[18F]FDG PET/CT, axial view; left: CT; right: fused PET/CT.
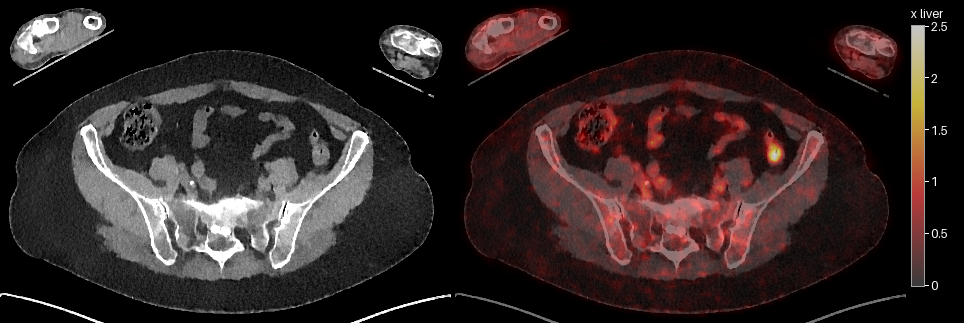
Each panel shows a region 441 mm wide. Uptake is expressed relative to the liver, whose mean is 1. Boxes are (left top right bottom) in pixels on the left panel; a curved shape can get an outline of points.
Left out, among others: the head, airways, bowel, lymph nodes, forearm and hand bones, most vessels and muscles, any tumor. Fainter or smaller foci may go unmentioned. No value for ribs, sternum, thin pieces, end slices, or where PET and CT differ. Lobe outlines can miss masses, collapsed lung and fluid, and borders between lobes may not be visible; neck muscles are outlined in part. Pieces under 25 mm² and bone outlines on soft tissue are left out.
Pelvis.
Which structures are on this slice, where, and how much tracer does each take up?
Left iliac artery: (264 162 269 169). Right iliac artery: (180 164 185 172). Left iliac vein at (258 177 269 190). Right iliac vein: (181 173 191 186). Left deep back muscles (227 253 265 277): mean uptake 0.2 times the liver's. Right deep back muscles (181 254 215 278): mean uptake 0.2 times the liver's. Left gluteus maximus (295 234 334 264): mean uptake 0.2 times the liver's. The right gluteus maximus is at (95 224 155 266), mean uptake 0.2 times the liver's. The left gluteus medius is at outline 366,151 371,156 371,175 359,203 325,232 301,240 301,230 310,211 346,180, mean uptake 0.2 times the liver's. Right gluteus medius, outline 78,157 88,162 99,176 131,202 145,222 143,237 113,223 87,201 73,173 73,161, mean uptake 0.2 times the liver's. The left iliopsoas is at outline 346,147 339,173 302,198 293,200 288,193 278,192 270,183 267,170 278,159 288,159 294,164 294,184 299,185 309,174 329,170, mean uptake 0.2 times the liver's. Right iliopsoas, (110 157 183 195), mean uptake 0.2 times the liver's. Left ilium, outline 357,130 368,136 359,160 342,180 312,202 295,234 289,260 275,269 269,253 275,244 275,228 281,224 287,202 299,204 306,201 340,173 353,131, mean uptake 0.5 times the liver's. Right ilium outline 89,124 97,133 103,160 121,181 143,196 162,196 163,223 175,251 171,264 156,257 138,202 101,172 87,153 81,128: mean uptake 0.5 times the liver's. Sacrum, (163 197 283 267), mean uptake 0.5 times the liver's.
There is increased uptake outside the named organs at (316 150 323 159) (peak over 2.5 x liver, where the scale ends).